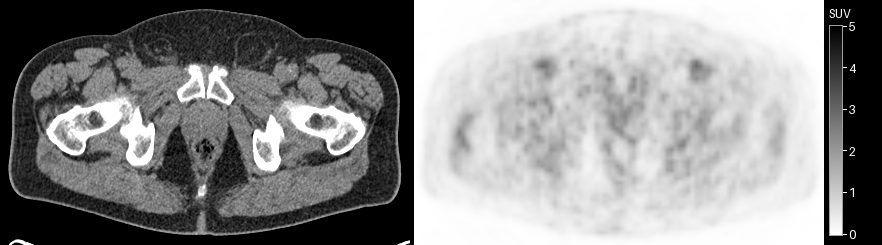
PET/CT with FDG, axial view; left: CT; right: PET, darker meaning more uptake.
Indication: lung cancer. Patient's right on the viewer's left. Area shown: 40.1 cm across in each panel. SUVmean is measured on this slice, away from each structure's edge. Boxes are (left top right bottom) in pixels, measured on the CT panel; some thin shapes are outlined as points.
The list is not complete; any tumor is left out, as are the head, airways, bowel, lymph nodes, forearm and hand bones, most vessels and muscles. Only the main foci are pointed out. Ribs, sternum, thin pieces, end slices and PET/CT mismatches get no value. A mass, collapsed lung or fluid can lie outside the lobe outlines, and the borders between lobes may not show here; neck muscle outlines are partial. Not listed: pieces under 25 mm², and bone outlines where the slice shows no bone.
Pelvis.
Left femoral artery at (289 65 296 73). Right femoral artery at (117 57 125 66). Left femoral vein: (275 65 285 76). Right femoral vein: (127 61 140 73). Left gluteus maximus (220 156 364 215): SUVmean 0.8. The right gluteus maximus is at (43 154 180 212), SUVmean 0.8. Left iliopsoas (298 74 327 101): SUVmean 0.8. The right iliopsoas is at (84 67 116 95), SUVmean 1.0. The left ischium is at (252 122 282 172), SUVmean 1.5. Left pubic body (208 67 233 104): SUVmean 1.6. Right ischium (124 119 154 166): SUVmean 1.5. Right pubic bone (177 65 203 101): SUVmean 1.7. Coccyx or lowest sacrum: (198 185 205 195). Left femur (284 102 364 154): SUVmean 0.8. The right femur is at (47 96 138 154), SUVmean 1.0.